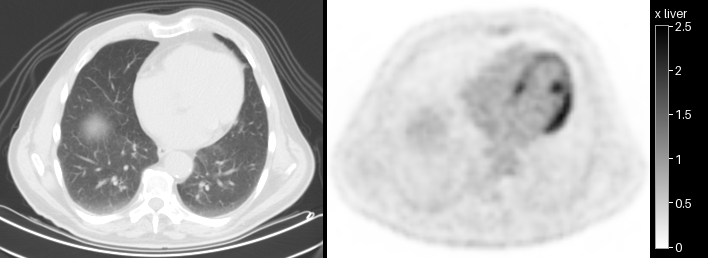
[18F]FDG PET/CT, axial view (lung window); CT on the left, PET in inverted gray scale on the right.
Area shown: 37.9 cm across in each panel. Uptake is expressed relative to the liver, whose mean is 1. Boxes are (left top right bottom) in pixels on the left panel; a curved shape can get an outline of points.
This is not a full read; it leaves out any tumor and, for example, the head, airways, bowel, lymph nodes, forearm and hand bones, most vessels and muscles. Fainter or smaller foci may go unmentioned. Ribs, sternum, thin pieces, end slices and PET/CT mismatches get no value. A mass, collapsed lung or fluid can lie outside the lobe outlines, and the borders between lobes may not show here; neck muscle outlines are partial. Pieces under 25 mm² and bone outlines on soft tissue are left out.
Chest.
On this slice:
- Left lower lobe: (176 142 266 216); mean uptake 0.4 times the liver's
- Right lower lobe: (57 120 157 213) and (65 96 69 105); mean uptake 0.4 times the liver's
- Right middle lobe: (61 39 157 128); mean uptake 0.2 times the liver's
- Left upper lobe: outline 214,33 233,41 250,64 268,120 266,146 252,143 216,144 216,141 240,122 247,105 247,92 244,64; mean uptake 0.2 times the liver's
- Myocardium: outline 215,54 228,56 235,63 242,79 243,95 233,121 218,134 211,135 209,131 227,116 234,102 235,81 229,67 222,61 213,62 206,70 199,88 184,99 182,96 202,62; peak uptake 2.4 times the liver's mean
- Left atrium: (162 111 207 146); mean uptake 0.7 times the liver's
- Right atrium: (134 77 175 133); mean uptake 0.7 times the liver's
- Left ventricle: (183 62 234 130); mean uptake 0.9 times the liver's
- Right ventricle: (156 44 213 98); mean uptake 0.7 times the liver's
- Aorta: (165 151 192 177)
- Left deep back muscles: (159 219 198 235); mean uptake 0.3 times the liver's
- Right deep back muscles: (115 217 151 233); mean uptake 0.3 times the liver's
- Right scapula: (32 154 43 173)
- Sternum: (153 22 186 37)
- Vertebrae (parts of two levels): (130 171 180 223) and (153 217 157 230); mean uptake 0.5 times the liver's
- Right ribs: (75 63 81 71) and (61 85 67 103) and (53 125 59 142) and (54 161 61 186) and (137 194 142 203) and (78 212 116 223)
- Left ribs: (262 87 269 107) and (268 133 275 152) and (254 170 267 197) and outline 172,195 189,213 210,220 228,219 218,226 187,219 171,204